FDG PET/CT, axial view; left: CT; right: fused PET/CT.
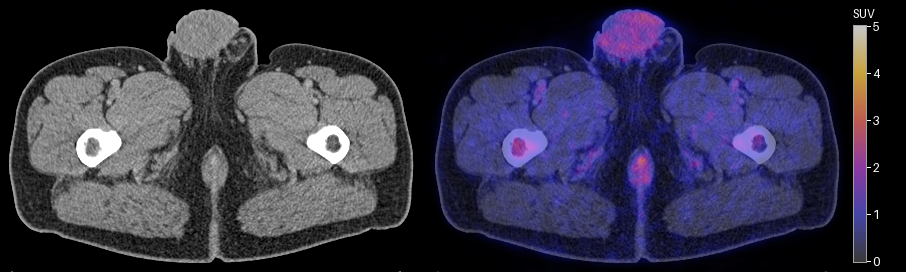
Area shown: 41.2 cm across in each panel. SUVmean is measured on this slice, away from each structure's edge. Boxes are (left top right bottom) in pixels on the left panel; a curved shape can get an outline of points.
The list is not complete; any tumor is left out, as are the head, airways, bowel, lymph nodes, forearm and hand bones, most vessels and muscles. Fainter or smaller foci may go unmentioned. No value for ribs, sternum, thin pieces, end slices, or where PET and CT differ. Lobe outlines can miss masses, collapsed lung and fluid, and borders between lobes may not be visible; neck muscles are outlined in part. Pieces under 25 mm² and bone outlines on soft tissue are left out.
Upper thighs.
| Structure | Location | Uptake |
|---|---|---|
| left gluteus maximus | (242 175 370 233) | SUVmean 0.5 |
| right gluteus maximus | (59 182 186 235) | SUVmean 0.5 |
| left femur | (306 125 348 163) | SUVmean 1.2 |
| right femur | (76 128 120 167) | SUVmean 1.5 |